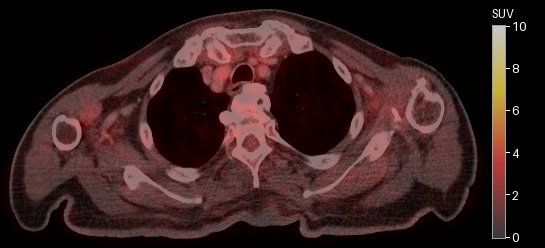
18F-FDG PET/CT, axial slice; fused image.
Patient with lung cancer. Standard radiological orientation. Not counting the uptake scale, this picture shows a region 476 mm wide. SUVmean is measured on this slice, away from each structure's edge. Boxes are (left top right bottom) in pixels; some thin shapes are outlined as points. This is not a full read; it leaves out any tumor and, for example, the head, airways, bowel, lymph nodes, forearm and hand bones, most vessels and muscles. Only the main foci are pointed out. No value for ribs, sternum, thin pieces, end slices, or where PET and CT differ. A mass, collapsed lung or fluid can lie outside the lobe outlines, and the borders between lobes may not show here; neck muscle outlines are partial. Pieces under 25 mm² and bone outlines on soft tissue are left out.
Chest.
Left upper lobe (270 52 354 154): SUVmean 0.6. The right upper lobe is at (147 69 228 166), SUVmean 0.6. Left deep back muscles, (260 157 289 183), SUVmean 1.1. Right deep back muscles (218 161 249 190): SUVmean 0.9. Left clavicle (261 36 281 56): SUVmean 1.4. Right clavicle (205 38 229 62): SUVmean 2.0. The left humerus is at (405 79 443 133), SUVmean 1.2. The right humerus is at (52 115 80 150), SUVmean 1.2. The left scapula is at outline 382,130 392,130 392,134 378,157 362,159 332,188 305,196 306,190 322,189 338,179 and (392 109 399 121), SUVmean 1.6. The right scapula is at outline 127,165 133,165 153,182 175,195 195,198 196,203 182,202 147,182 141,182 132,189 124,177, SUVmean 1.0. Sternum at (209 21 273 47). Vertebrae (parts of three levels), (244 84 262 91) and (223 91 268 122) and outline 255,124 263,127 265,143 271,147 257,164 257,187 252,169 232,154 237,146 237,127, SUVmean 2.0. Right ribs: (174 40 196 66) and (150 75 162 96) and (141 124 152 148) and (223 129 231 144) and (169 167 199 180). Left ribs at (290 35 313 53) and (334 60 350 82) and (351 114 362 137) and (266 121 289 146) and (306 155 337 168).